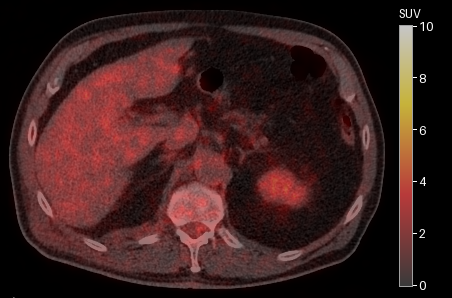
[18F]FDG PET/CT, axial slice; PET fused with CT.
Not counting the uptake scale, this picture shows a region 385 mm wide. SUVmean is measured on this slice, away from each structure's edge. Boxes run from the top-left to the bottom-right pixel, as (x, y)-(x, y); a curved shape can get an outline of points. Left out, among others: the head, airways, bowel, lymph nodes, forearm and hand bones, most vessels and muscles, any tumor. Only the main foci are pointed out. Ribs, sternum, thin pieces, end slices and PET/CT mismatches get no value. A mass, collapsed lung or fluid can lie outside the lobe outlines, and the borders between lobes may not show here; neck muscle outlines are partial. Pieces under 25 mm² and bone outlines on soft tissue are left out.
Abdomen.
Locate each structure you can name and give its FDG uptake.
[{"structure": "left adrenal", "location": "(235, 146)-(253, 163)"}, {"structure": "right adrenal", "location": "(154, 152)-(174, 163)"}, {"structure": "left kidney", "location": "(257, 167)-(307, 206)", "uptake": "mean SUV 3.1"}, {"structure": "liver", "location": "(35, 38)-(198, 226)", "uptake": "mean SUV 2.3"}, {"structure": "pancreas", "location": "(223, 109)-(271, 137)", "uptake": "mean SUV 1.1"}, {"structure": "stomach with its contents", "location": "(199, 69)-(228, 98)", "uptake": "mean SUV 0.4"}, {"structure": "aorta", "location": "(194, 149)-(228, 183)", "uptake": "mean SUV 1.8"}, {"structure": "IVC", "location": "(165, 133)-(188, 149)", "uptake": "mean SUV 2.2"}, {"structure": "portal or splenic vein", "location": "(149, 110)-(178, 123) and (257, 136)-(267, 145)"}, {"structure": "left paraspinal muscles", "location": "(202, 246)-(273, 274)", "uptake": "mean SUV 0.9"}, {"structure": "right paraspinal muscles", "location": "(114, 241)-(187, 269)", "uptake": "mean SUV 0.9"}, {"structure": "vertebra", "location": "(166, 190)-(224, 229) and outline (179, 230) (192, 240) (196, 240) (206, 232) (213, 232) (211, 235) (213, 239) (208, 237) (207, 242) (198, 247) (196, 253) (198, 271) (191, 269) (191, 252) (180, 239) (177, 232)", "uptake": "mean SUV 2.5"}, {"structure": "right ribs", "location": "(48, 84)-(57, 92) and (29, 119)-(36, 143) and (37, 190)-(51, 215) and (139, 235)-(158, 243) and (85, 238)-(105, 249)"}, {"structure": "left ribs", "location": "(346, 95)-(353, 100) and (363, 126)-(368, 148) and (346, 195)-(362, 222) and (218, 229)-(242, 247) and (279, 250)-(302, 259)"}]